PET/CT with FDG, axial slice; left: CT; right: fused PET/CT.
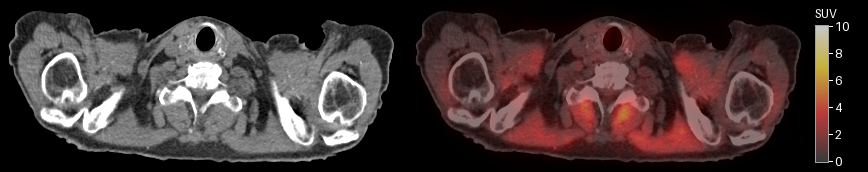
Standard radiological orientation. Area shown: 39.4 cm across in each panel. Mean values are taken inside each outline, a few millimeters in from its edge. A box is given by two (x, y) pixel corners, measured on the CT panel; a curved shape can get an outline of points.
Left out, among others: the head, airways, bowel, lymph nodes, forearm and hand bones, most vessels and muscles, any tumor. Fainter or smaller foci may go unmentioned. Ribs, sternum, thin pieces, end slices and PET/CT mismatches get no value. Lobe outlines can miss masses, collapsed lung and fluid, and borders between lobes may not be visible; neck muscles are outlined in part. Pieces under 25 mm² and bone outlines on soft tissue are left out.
The slice passes through the lower neck.
The left deep back muscles (part) are at (203, 105)-(230, 135), overlapped by the focus. Right deep back muscles (part), (166, 104)-(190, 130), no mean, as the focus overlaps it. The left clavicle is at outline (274, 85) (291, 110) (305, 123) (312, 137) (309, 143) (293, 138) (284, 128), SUVmean 1.2. Right clavicle, (83, 89)-(123, 131), SUVmean 1.0. The left humerus is at (318, 71)-(366, 127), SUVmean 0.7. The right humerus is at (41, 52)-(86, 106), SUVmean 0.7. Left scapula, (324, 127)-(356, 145), SUVmean 0.6. Right scapula (42, 106)-(85, 127): SUVmean 0.7. The vertebrae (parts of three levels) are at (197, 62)-(216, 66) and (169, 64)-(221, 89) and (160, 88)-(190, 104) and (179, 91)-(196, 115) and (214, 91)-(241, 110) and (202, 96)-(221, 112), SUVmean 1.1. The right rib is at (157, 89)-(165, 98).
Increased uptake at the edge of the left deep back muscles covers (205, 101)-(291, 150) (peak SUV 5.4 in this picture). A focus of increased uptake lies at the edge of the right deep back muscles, at (165, 98)-(185, 128); peak SUV 4.6 in this picture. A focus of increased uptake lies in the lower neck, far left of the midline, at (269, 56)-(288, 75); peak SUV 3.6 in this picture. Focal uptake in the lower neck, far right of the midline, at (107, 119)-(149, 144): peak SUV 3.3 in this picture. Focal uptake in the lower neck, far right of the midline, at (156, 136)-(163, 143): peak SUV 2.9 in this picture. Focal uptake in the lower neck, far right of the midline, at (125, 52)-(131, 67): peak SUV 2.7 in this picture.